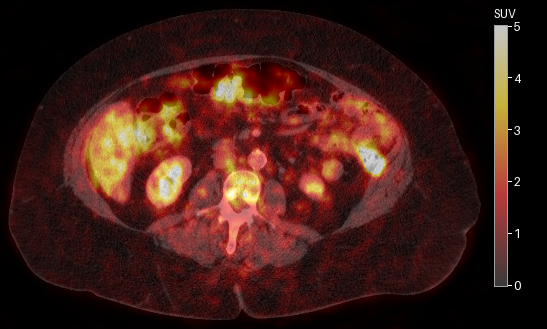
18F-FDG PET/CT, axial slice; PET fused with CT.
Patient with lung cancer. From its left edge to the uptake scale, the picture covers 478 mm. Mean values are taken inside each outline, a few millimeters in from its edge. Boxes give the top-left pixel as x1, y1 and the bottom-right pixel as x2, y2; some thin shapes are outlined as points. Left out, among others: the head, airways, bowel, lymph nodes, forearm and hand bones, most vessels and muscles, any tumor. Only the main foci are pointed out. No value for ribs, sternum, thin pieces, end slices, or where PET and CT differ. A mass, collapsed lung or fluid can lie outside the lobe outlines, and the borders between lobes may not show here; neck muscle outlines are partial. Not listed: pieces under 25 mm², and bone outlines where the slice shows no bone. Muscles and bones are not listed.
Abdomen.
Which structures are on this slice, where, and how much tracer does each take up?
| Structure | Location | Uptake |
|---|---|---|
| left kidney | x1=300 y1=174 x2=324 y2=198 | mean SUV 3.0, similar to the liver |
| right kidney | x1=146 y1=156 x2=191 y2=207 | mean SUV 3.6, above the liver |
| liver | x1=89 y1=102 x2=134 y2=201 | mean SUV 3.1 |
| aorta | x1=248 y1=150 x2=265 y2=169 | mean SUV 1.9, below the liver |
| IVC | x1=214 y1=150 x2=236 y2=167 | mean SUV 2.3, below the liver |
On PET there is increased uptake at x1=160 y1=179 x2=167 y2=195 and x1=168 y1=167 x2=180 y2=181, in or next to the right kidney (brightest of these: peak above the display maximum of SUV 5).
There is also increased uptake at x1=360 y1=147 x2=383 y2=173 and x1=216 y1=83 x2=232 y2=97 (brightest of these: peak above the display maximum of SUV 5), outside the named organs.